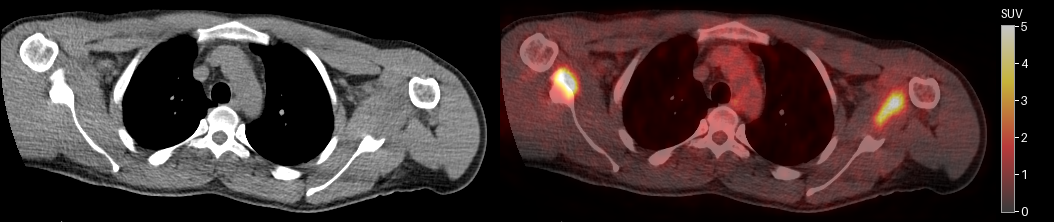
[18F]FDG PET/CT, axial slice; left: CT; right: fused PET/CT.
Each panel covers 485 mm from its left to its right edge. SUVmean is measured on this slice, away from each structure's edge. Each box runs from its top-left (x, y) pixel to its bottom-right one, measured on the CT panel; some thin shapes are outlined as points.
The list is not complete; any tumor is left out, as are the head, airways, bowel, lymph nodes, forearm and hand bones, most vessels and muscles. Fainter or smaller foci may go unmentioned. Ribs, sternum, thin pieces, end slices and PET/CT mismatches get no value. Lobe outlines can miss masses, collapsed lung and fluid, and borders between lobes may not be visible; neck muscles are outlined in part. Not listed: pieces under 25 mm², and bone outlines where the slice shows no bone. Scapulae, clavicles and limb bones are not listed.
Chest.
Lower lobe of the left lung at (260, 151) to (299, 165). Upper lobe of the left lung (246, 46) to (331, 160): mean SUV 0.4. Upper lobe of the right lung (123, 38) to (213, 148): mean SUV 0.4. Aorta: (231, 61) to (260, 114). The left paraspinal muscles are at (220, 154) to (251, 182), mean SUV 0.4. Right paraspinal muscles, (180, 149) to (213, 179), mean SUV 0.6. Sternum: (200, 21) to (266, 43). Vertebrae (parts of two levels): (215, 108) to (235, 116) and outline (209, 119) (234, 126) (232, 139) (243, 146) (248, 156) (241, 158) (228, 148) (216, 156) (209, 147) (192, 147) (193, 140) (203, 139) (209, 133). The right ribs are at outline (135, 58) (130, 79) (122, 96) (115, 102) (114, 92) (118, 81) and (186, 120) to (206, 142) and (120, 131) to (134, 151) and (151, 143) to (182, 164). The left ribs are at (308, 51) to (336, 103) and (236, 125) to (249, 146) and (317, 138) to (336, 164) and (272, 166) to (297, 179).
There is a focus of increased uptake at the level of the chest, 15 cm right of the midline (peak above the display maximum of SUV 5), at (54, 67) to (77, 98). There is a focus of increased uptake at the level of the chest, 17 cm left of the midline (peak above the display maximum of SUV 5), at (376, 92) to (404, 124).